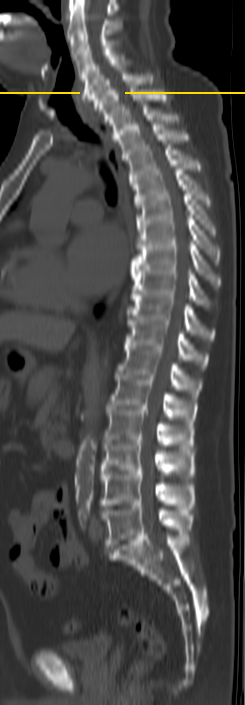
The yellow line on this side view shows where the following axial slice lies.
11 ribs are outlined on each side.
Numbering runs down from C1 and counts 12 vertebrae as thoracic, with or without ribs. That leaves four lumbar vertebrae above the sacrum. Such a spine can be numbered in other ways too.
The line runs through the body of C6.
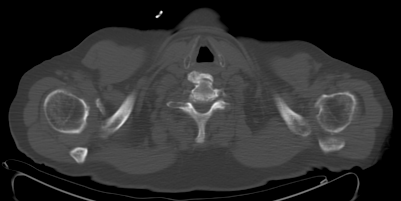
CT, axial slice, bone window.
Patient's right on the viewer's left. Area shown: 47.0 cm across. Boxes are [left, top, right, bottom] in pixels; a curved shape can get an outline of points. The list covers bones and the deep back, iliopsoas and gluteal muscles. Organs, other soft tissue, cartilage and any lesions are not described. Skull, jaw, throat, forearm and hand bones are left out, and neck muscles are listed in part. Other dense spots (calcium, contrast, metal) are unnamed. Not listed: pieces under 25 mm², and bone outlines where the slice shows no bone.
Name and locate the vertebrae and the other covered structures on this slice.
| Structure | Location |
|---|---|
| part of C5 | [200, 74, 211, 77] |
| C6 vertebra | [188, 72, 226, 101] |
| part of C7 | outline 170,101 190,103 201,114 207,112 217,101 228,103 231,107 216,108 212,112 204,124 204,139 197,142 199,129 196,121 178,107 168,106 166,104 and [189, 95, 196, 101] |
| left clavicle | [276, 97, 310, 135] |
| right clavicle | [99, 94, 133, 135] |
| left humerus | [315, 90, 356, 134] |
| right humerus | [44, 89, 89, 133] |
| left scapula | [319, 135, 343, 152] |
| right scapula | [70, 146, 87, 162] and [96, 99, 103, 112] |
| left deep back muscles (part) | [208, 114, 231, 142] |
| right deep back muscles (part) | [168, 118, 193, 144] |